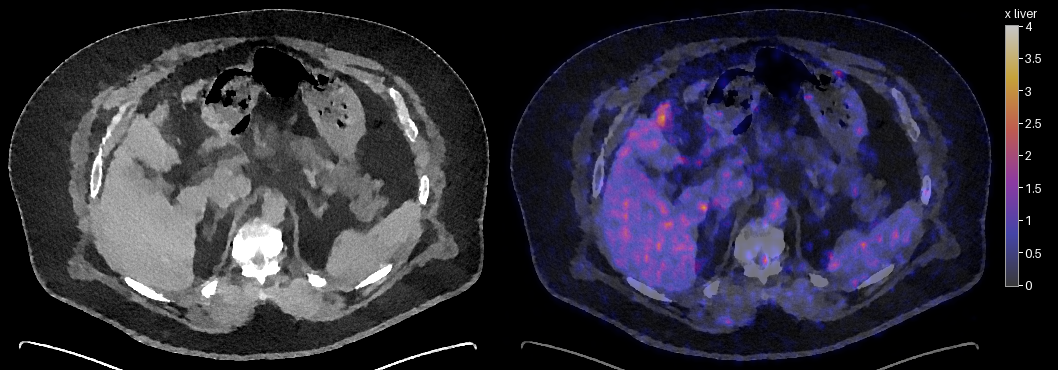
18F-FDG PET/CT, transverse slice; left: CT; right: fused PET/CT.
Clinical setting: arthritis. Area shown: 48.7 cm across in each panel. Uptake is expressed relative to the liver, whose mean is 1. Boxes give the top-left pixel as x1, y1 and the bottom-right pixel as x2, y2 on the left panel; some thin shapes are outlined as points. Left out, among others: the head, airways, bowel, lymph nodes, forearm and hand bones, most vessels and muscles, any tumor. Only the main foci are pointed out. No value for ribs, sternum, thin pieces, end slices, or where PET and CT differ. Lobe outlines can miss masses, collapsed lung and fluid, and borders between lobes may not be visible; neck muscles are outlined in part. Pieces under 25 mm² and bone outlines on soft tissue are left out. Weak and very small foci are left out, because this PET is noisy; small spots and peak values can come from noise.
Abdomen.
On this slice:
- Left adrenal gland: x1=301 y1=188 x2=327 y2=217
- Right adrenal gland: x1=203 y1=210 x2=225 y2=238
- Gallbladder: x1=122 y1=162 x2=159 y2=191; mean uptake 1.1 times the liver's
- Liver: x1=99 y1=115 x2=210 y2=289 and x1=183 y1=87 x2=196 y2=97; here 1.1 times the whole liver's mean
- Pancreas: outline 303,136 320,145 328,158 339,159 353,168 357,175 368,175 372,181 379,182 380,194 385,196 386,204 371,220 364,220 355,212 352,206 355,198 335,189 326,180 322,167 312,167 292,148 292,141 and x1=255 y1=127 x2=274 y2=155; mean uptake 0.4 times the liver's
- Spleen: x1=328 y1=201 x2=417 y2=278; mean uptake 0.8 times the liver's
- Stomach: x1=202 y1=43 x2=365 y2=157; mean uptake 0.3 times the liver's; within 1 cm of its outline or inside it: peak uptake 2.1 times the liver's mean
- Aorta: x1=262 y1=192 x2=285 y2=221; mean uptake 1.1 times the liver's
- Inferior vena cava: x1=208 y1=179 x2=247 y2=207; mean uptake 0.9 times the liver's
- Portal and splenic vein: x1=214 y1=162 x2=237 y2=178 and x1=320 y1=179 x2=334 y2=194
- Left deep back muscles: x1=268 y1=277 x2=333 y2=318; mean uptake 0.4 times the liver's
- Right deep back muscles: x1=194 y1=280 x2=258 y2=327; mean uptake 0.3 times the liver's
- Vertebra: x1=232 y1=239 x2=282 y2=261 and x1=243 y1=264 x2=277 y2=284
- Right ribs: x1=91 y1=159 x2=101 y2=199 and x1=127 y1=279 x2=169 y2=301 and x1=204 y1=279 x2=216 y2=295
- Left ribs: x1=408 y1=124 x2=417 y2=141 and x1=419 y1=177 x2=427 y2=205 and x1=353 y1=266 x2=390 y2=289 and x1=305 y1=274 x2=324 y2=285